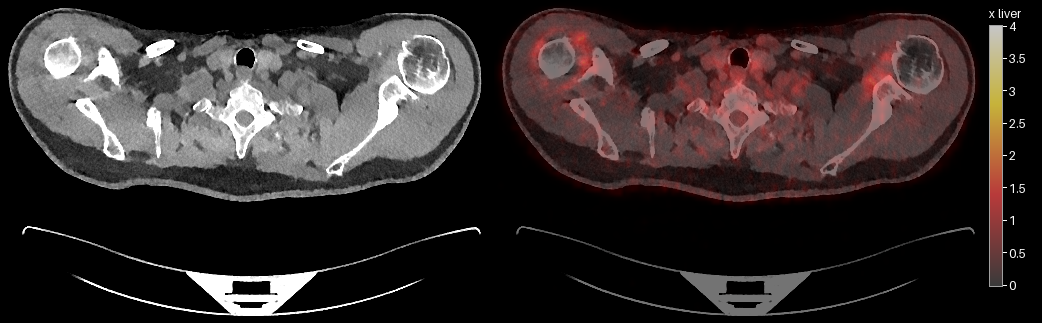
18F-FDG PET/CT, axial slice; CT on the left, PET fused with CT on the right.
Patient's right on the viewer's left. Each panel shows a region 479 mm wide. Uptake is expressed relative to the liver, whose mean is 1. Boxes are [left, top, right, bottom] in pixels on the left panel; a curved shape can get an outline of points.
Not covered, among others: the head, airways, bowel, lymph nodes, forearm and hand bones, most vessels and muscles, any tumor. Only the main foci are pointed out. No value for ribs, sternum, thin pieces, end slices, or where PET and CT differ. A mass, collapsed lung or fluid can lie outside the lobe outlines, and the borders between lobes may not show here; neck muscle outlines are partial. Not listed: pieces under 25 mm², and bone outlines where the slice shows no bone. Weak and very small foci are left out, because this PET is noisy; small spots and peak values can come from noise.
Level of the thoracic inlet.
Outlined structures:
Left lobe of the thyroid: [257, 51, 270, 71]
Right lobe of the thyroid: [221, 49, 233, 70]
Left paraspinal muscles: [249, 132, 278, 165]; about 0.3 x liver
Right paraspinal muscles: [204, 125, 234, 160]; about 0.4 x liver
Left clavicle: [294, 38, 321, 51]
Right clavicle: [148, 38, 177, 56]
Left humerus: [396, 34, 450, 94]; about 0.1 x liver
Right humerus: [42, 29, 84, 80]; about 0.2 x liver
Left scapula: outline 393,75 401,77 405,85 419,95 418,99 402,100 395,119 351,157 338,176 331,174 331,167 374,130 379,120 380,91; about 0.6 x liver
Right scapula: [78, 41, 120, 87] and outline 82,98 94,101 107,125 129,143 126,160 105,153 107,138 102,127 79,110 78,101 and [139, 109, 158, 157]; about 0.4 x liver
Vertebrae (parts of three levels): [230, 84, 261, 97] and [214, 98, 269, 156] and [271, 129, 281, 142]; about 0.6 x liver
Right rib: [193, 100, 208, 109]
Left rib: [270, 103, 302, 113]